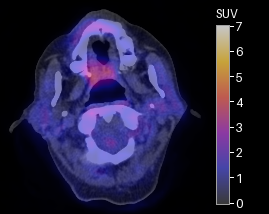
PET/CT with FDG, axial slice; PET fused with CT.
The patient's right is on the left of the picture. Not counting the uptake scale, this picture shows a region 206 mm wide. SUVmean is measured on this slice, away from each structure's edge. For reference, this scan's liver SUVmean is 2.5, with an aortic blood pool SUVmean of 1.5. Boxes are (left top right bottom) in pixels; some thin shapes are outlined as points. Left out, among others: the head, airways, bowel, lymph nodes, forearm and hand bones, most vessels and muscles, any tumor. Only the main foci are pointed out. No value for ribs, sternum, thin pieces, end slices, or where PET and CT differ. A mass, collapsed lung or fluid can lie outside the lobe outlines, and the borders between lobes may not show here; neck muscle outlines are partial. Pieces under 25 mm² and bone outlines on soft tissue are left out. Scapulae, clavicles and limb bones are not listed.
Level of the upper cervical spine.
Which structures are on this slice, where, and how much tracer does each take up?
| Structure | Location |
|---|---|
| cervical vertebrae (parts of two levels) | outline 106,106 130,107 139,113 136,116 135,128 129,128 128,116 116,109 102,114 96,112 82,123 81,129 79,128 83,113 and (103 112 112 120) |